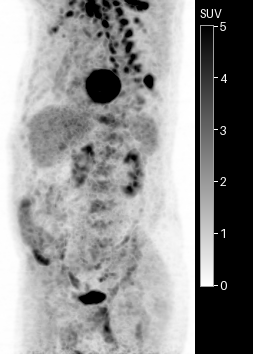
MIP of an FDG PET scan, seen from 45° left of the front (left anterior oblique), from the shoulders to the upper thighs; darker means more uptake.
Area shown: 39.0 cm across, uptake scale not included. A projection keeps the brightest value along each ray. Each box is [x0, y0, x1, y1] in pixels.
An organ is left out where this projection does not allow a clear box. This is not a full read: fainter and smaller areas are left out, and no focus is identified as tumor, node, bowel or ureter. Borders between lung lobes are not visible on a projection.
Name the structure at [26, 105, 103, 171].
Liver, projected value about SUV 2.3.
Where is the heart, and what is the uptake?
At [59, 62, 124, 110]; peak above SUV 5, the top of the scale.
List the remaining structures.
Urinary bladder: [68, 287, 107, 309]; peak above SUV 5, the top of the scale
Spleen: [123, 110, 160, 158]; projected value about SUV 2.0
Left kidney: [114, 143, 146, 200]; peak above SUV 5, the top of the scale
Right kidney: [67, 136, 98, 195]; peak above SUV 5, the top of the scale
Focal uptake in the left lung field, in or next to the left lower lobe, at [142, 73, 155, 91]: peak above SUV 5, the top of the scale. There is a focus of increased uptake in the lower neck, right of the midline (peak above SUV 5, the top of the scale), at [85, 0, 102, 19]. Increased uptake at the levels from the lower neck down to the chest, left of the midline covers [99, 0, 143, 75] (peak above SUV 5, the top of the scale). There is a focus of increased uptake in the lower neck, right of the midline (peak SUV 4.7 in this picture), at [68, 0, 85, 18]. There is a focus of increased uptake in the chest, right of the midline (peak SUV 4.7 in this picture), at [48, 25, 59, 35]. Focal uptake in the chest, left of the midline, at [130, 77, 144, 89]: peak SUV 4.1 in this picture.
Further increased uptake at [34, 250, 49, 266] and [103, 325, 110, 333] (highest among them: peak above SUV 5, the top of the scale) lies outside the named organs, though on this projection it may overlap them.